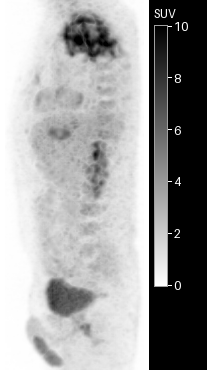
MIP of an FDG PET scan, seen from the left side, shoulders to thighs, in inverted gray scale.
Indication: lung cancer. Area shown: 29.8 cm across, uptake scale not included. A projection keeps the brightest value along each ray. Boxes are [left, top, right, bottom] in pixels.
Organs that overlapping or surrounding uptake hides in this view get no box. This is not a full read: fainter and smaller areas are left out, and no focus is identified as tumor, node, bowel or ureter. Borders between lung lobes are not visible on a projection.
| Structure | Location | Uptake |
|---|---|---|
| heart | [29, 78, 90, 120] | SUV up to 4.7 here |
| liver | [28, 108, 119, 199] | around SUV 2.8 as projected |
| bladder | [44, 278, 98, 319] | SUV up to 8.1 here |
| kidney region | [79, 132, 111, 207] | SUV up to 9.3 here |
Increased uptake at the level of the chest covers [58, 9, 123, 70] (peak above the display maximum of SUV 10). A focus of increased uptake lies at the level of the region below the hip bones, at [44, 350, 60, 366]; SUV up to 5.4 here. A focus of increased uptake lies at the level of the abdomen, at [97, 129, 103, 138]; SUV up to 4.9 here.
Further increased uptake at [46, 125, 71, 140], [33, 336, 47, 354] and [79, 323, 90, 336] (brightest of these: SUV up to 6.1 here) lies outside the named organs, though on this projection it may overlap them.